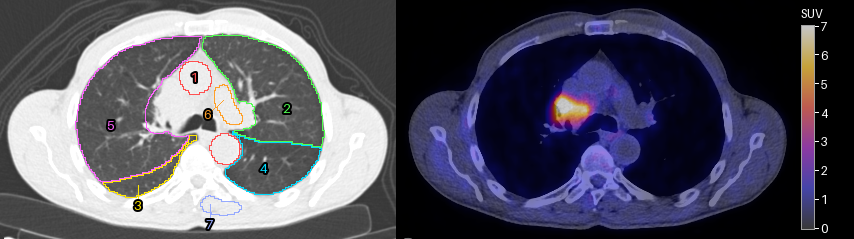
PET/CT with FDG, axial view (lung window); CT on the left, PET fused with CT on the right.
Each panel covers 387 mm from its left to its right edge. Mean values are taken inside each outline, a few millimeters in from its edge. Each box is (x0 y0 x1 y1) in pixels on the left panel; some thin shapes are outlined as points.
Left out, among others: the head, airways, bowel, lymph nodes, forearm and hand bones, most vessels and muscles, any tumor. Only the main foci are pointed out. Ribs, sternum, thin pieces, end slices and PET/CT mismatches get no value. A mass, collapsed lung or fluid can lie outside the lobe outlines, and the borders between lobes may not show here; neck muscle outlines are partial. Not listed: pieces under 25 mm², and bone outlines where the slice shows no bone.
Chest.
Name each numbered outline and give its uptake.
1: aorta, SUVmean about 1.0
2: left upper lobe, SUVmean about 0.4
3: right lower lobe, SUVmean about 0.5
4: left lower lobe, SUVmean about 0.3
5: right upper lobe, SUVmean about 0.4
6: pulmonary artery, SUVmean about 0.9
7: left deep back muscles, SUVmean about 0.8
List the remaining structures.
Right deep back muscles: (159 196 191 215); SUVmean about 1.0
Left scapula: outline 356,133 364,135 361,145 351,152 338,177 320,194 314,204 310,205 314,194 335,176 340,164 347,158 350,139
Right scapula: outline 34,126 44,129 45,142 48,144 54,166 77,186 81,200 78,199 73,187 50,164 45,144 30,130
Sternum: (184 21 215 34)
Vertebrae (parts of two levels): (182 145 213 166) and (166 172 193 201) and (202 173 230 200) and (191 190 205 203)
Right ribs: (100 38 139 64) and (68 96 77 127) and (71 147 84 171) and outline 178,168 179,181 162,198 136,206 126,204 131,199 147,195 164,185 and (88 181 107 200)
Left ribs: (259 31 295 54) and (323 104 331 140) and (309 161 324 183) and outline 217,168 229,182 250,194 254,200 240,198 218,182 214,177 and (275 190 298 206)
Focal uptake in the chest, right of the midline, next to the right upper lobe, at (150 92 193 125): peak over SUV 7, where the scale ends.